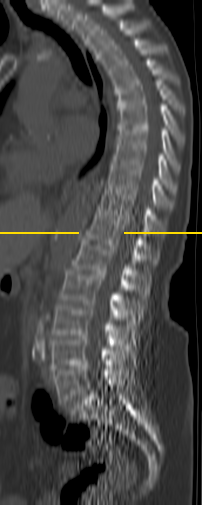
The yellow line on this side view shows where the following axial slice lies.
The line runs through the body of T12.
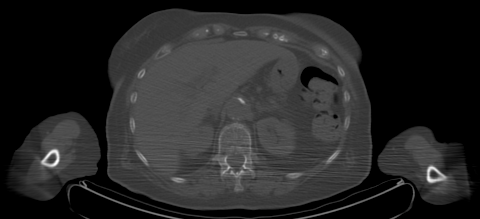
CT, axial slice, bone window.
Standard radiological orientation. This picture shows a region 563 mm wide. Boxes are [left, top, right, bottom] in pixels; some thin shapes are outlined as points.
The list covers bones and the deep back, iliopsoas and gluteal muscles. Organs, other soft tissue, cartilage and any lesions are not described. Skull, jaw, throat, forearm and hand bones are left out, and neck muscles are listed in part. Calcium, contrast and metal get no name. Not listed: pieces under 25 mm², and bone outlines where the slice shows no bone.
Anatomy:
- Part of T11: [229, 170, 245, 191]
- T12 vertebra: [218, 123, 254, 176]
- Left 6th rib: [321, 50, 328, 57]
- Left 7th rib: [338, 66, 344, 76]
- Left 8th rib: [344, 91, 349, 101]
- Left 9th rib: [344, 117, 349, 128]
- Left 10th rib: [326, 150, 339, 163]
- Left 11th rib: [287, 173, 302, 178]
- Right 6th rib: [156, 47, 168, 58]
- Right 7th rib: [138, 69, 144, 78]
- Right 8th rib: [131, 92, 135, 102]
- Right 9th rib: [130, 118, 134, 132]
- Right 10th rib: [136, 150, 147, 165]
- Right 11th rib: [171, 177, 184, 182]
- Left humerus: [426, 165, 446, 182]
- Right humerus: [41, 147, 60, 167]
- Left deep back muscles: [245, 173, 289, 194]
- Right deep back muscles: [182, 173, 231, 195]